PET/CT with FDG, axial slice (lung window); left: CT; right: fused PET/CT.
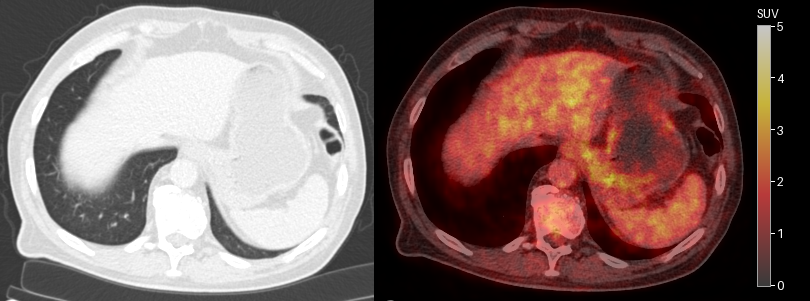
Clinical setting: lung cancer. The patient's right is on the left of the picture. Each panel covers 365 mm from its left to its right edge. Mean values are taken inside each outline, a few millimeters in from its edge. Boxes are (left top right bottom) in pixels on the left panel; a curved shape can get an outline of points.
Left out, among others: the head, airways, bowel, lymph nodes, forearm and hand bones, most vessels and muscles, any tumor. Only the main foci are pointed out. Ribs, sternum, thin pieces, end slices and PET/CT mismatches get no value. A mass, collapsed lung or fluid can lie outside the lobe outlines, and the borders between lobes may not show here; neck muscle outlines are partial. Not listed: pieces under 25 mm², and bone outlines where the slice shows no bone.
Level of the lung bases and upper abdomen.
Outlined structures:
Liver: (68 52 250 175); mean SUV 2.2
Lower lobe of the left lung: outline 206,184 225,222 245,243 263,249 290,249 262,259 245,259 229,252 212,234 and outline 303,95 327,98 333,107 341,135 326,122 323,110 318,105 306,102; mean SUV 0.7
Lower lobe of the right lung: (34 49 177 245); mean SUV 0.4
Spleen: (231 173 327 246); mean SUV 2.2
Stomach with its contents: (206 63 310 208); mean SUV 1.3
Aorta: (171 160 197 188); mean SUV 1.7
IVC: (140 133 164 146)
Left paraspinal muscles: (180 255 237 280); mean SUV 0.8
Right paraspinal muscles: (109 252 167 274); mean SUV 1.0
Vertebra: (146 186 205 274); mean SUV 1.9
Right ribs: (71 61 76 68) and (32 98 47 125) and (26 160 36 194) and (58 230 94 254) and (124 238 143 251)
Left ribs: (335 106 345 132) and (337 166 347 194) and outline 323,229 324,234 318,242 295,254 286,262 285,257 288,257 300,244 and (220 253 248 266)